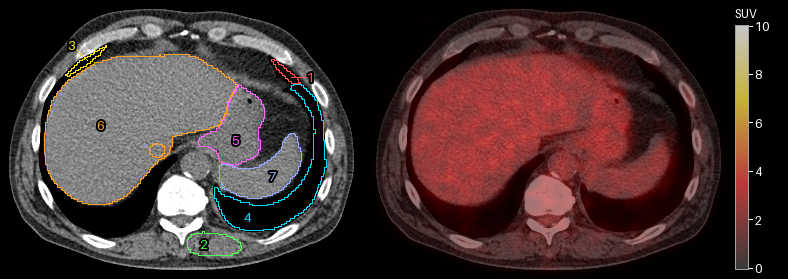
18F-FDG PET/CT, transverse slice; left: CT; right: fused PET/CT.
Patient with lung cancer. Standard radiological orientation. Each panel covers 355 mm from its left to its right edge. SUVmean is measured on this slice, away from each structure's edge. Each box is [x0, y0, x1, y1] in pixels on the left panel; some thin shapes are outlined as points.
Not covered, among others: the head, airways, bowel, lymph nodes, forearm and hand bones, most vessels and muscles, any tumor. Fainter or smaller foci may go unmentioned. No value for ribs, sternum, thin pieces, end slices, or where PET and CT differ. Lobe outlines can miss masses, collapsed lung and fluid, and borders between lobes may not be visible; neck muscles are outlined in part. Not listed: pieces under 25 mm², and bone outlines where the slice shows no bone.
Lower chest and upper abdomen.
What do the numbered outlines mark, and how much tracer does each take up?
1: left upper lobe
2: left deep back muscles, SUVmean 1.1
3: right middle lobe
4: left lower lobe, SUVmean 0.8
5: stomach, SUVmean 2.9
6: liver, SUVmean 2.8
7: spleen, SUVmean 2.2
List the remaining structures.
Right lower lobe: outline 41,151 44,172 62,196 79,207 104,211 126,207 138,195 145,180 171,157 173,159 158,179 149,212 140,226 123,235 107,236 85,229 65,215 45,183 and [42, 76, 66, 124]; SUVmean 0.7
Aorta: [181, 151, 210, 178]; SUVmean 2.5
Inferior vena cava: [150, 144, 163, 156]
Right deep back muscles: [127, 233, 177, 255]; SUVmean 1.1
Vertebrae (parts of two levels): [158, 176, 207, 215] and [191, 217, 201, 224] and [161, 222, 201, 243]
Right ribs: [77, 43, 93, 56] and [39, 77, 55, 99] and [33, 125, 40, 150] and [39, 180, 50, 206] and [82, 234, 113, 247]
Left ribs: [278, 51, 290, 63] and [311, 80, 327, 106] and [325, 128, 334, 152] and [319, 177, 330, 198] and [259, 224, 298, 243]